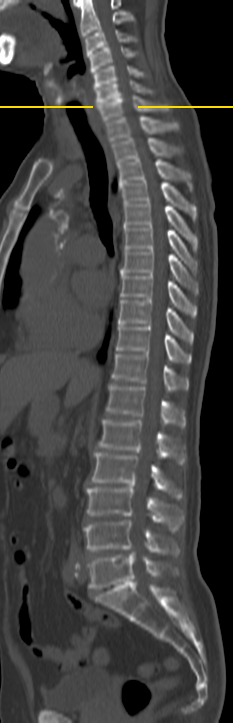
Sagittal CT along the spine; the yellow line, broken over the vertebra, marks the level of the next picture.
Level: C7.
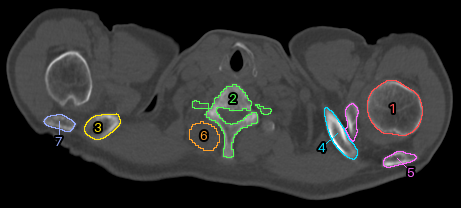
Axial CT, bone window.
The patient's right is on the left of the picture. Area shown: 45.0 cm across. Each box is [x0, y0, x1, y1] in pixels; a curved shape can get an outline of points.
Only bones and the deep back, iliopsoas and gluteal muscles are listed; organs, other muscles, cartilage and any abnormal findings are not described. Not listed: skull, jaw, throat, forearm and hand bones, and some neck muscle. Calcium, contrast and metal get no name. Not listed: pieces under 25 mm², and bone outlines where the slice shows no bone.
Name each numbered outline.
1: left humerus
2: C7
3: right clavicle
4: left clavicle
5: left scapula
6: right paraspinal muscles (part)
7: right scapula
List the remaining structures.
Part of T1: [263, 121, 273, 130]
Right humerus: [44, 50, 92, 107]
Left paraspinal muscles (part): [237, 129, 267, 157]